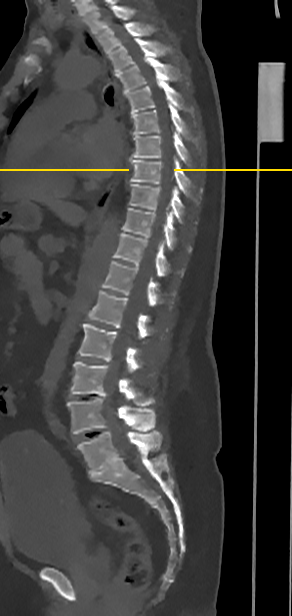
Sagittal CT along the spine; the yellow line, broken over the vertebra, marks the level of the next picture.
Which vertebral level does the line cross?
The line crosses the T8 vertebral body.
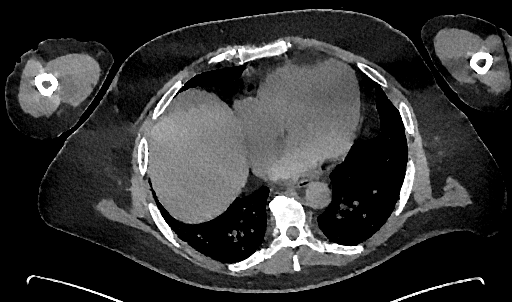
Axial CT, soft-tissue window.
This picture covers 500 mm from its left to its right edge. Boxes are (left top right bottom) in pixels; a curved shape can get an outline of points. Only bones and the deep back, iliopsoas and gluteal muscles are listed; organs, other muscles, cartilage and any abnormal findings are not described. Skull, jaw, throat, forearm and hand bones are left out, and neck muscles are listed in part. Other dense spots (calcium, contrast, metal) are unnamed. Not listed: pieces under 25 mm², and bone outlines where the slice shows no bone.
Part of T7: (295 261 300 269). T8 vertebra: outline 282,198 301,205 303,230 323,244 323,252 301,244 297,247 281,246 271,257 264,257 265,250 281,235 272,205. Left 5th rib at (358 63 387 85). Left 6th rib at (400 103 413 133). Left 7th rib at outline 411,160 413,181 410,193 400,212 395,215 400,206 401,186 405,181 408,163. The left 8th rib is at (319 240 360 253). Right 5th rib: outline 177,82 180,82 179,89 171,97 162,112 156,118 152,118 155,108 164,94. Right 6th rib: (138 139 146 175). Right 7th rib: outline 151,203 159,211 163,221 170,228 174,241 179,246 175,246 157,226 149,209. Right 8th rib at outline 268,245 262,260 245,269 229,269 229,265 242,262. Sternum: (238 41 284 61). The left humerus is at (471 50 492 72). Right humerus at (34 72 57 94). The left deep back muscles are at (300 248 334 266). The right deep back muscles are at (263 248 291 270).